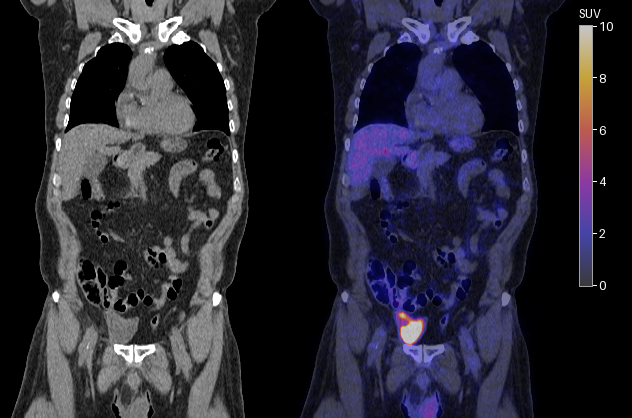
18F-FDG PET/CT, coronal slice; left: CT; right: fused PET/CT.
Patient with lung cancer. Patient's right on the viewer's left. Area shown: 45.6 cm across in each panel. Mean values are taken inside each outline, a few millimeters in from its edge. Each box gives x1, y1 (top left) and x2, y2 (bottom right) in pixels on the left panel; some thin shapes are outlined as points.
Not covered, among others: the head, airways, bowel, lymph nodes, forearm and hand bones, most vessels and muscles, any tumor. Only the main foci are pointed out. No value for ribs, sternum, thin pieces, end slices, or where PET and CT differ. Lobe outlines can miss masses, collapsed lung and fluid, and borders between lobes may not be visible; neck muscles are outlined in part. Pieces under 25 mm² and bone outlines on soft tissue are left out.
The plane lies in the front part of the trunk.
[{"structure": "urinary bladder", "location": "x1=110 y1=330 x2=130 y2=342", "uptake": "peak above SUV 10, the top of the scale"}, {"structure": "gallbladder", "location": "x1=82 y1=154 x2=106 y2=177", "uptake": "SUVmean 1.2"}, {"structure": "liver", "location": "x1=59 y1=124 x2=142 y2=200", "uptake": "SUVmean 2.4"}, {"structure": "right lower lobe", "location": "x1=66 y1=127 x2=69 y2=130"}, {"structure": "right middle lobe", "location": "x1=67 y1=81 x2=122 y2=126", "uptake": "SUVmean 0.5"}, {"structure": "left upper lobe", "location": "x1=164 y1=41 x2=228 y2=132", "uptake": "SUVmean 0.4"}, {"structure": "right upper lobe", "location": "x1=78 y1=43 x2=130 y2=83", "uptake": "SUVmean 0.4"}, {"structure": "pancreas", "location": "x1=127 y1=150 x2=160 y2=196", "uptake": "SUVmean 1.4"}, {"structure": "stomach", "location": "x1=161 y1=137 x2=187 y2=151 and x1=122 y1=142 x2=144 y2=166", "uptake": "SUVmean 1.8"}, {"structure": "left thyroid lobe", "location": "x1=148 y1=0 x2=164 y2=21"}, {"structure": "right thyroid lobe", "location": "x1=136 y1=0 x2=147 y2=21"}, {"structure": "myocardium", "location": "x1=153 y1=94 x2=196 y2=134", "uptake": "SUVmean 1.1"}, {"structure": "right atrium", "location": "x1=114 y1=84 x2=136 y2=128", "uptake": "SUVmean 1.1"}, {"structure": "left ventricle", "location": "x1=162 y1=99 x2=189 y2=130", "uptake": "SUVmean 1.3"}, {"structure": "right ventricle", "location": "x1=131 y1=103 x2=159 y2=134", "uptake": "SUVmean 1.4"}, {"structure": "aorta", "location": "x1=129 y1=51 x2=155 y2=93", "uptake": "SUVmean 1.4"}, {"structure": "left external iliac or femoral artery", "location": "outline 172,326 175,326 179,330 184,350 191,364 189,366 186,365 184,356 179,350 178,341 172,331"}, {"structure": "right external iliac or femoral artery", "location": "x1=78 y1=326 x2=93 y2=365", "uptake": "SUVmean 1.1"}, {"structure": "left external iliac or femoral vein", "location": "x1=170 y1=336 x2=181 y2=363"}, {"structure": "right external iliac or femoral vein", "location": "x1=87 y1=334 x2=97 y2=359"}, {"structure": "main pulmonary artery", "location": "x1=151 y1=69 x2=172 y2=100", "uptake": "SUVmean 1.5"}, {"structure": "left iliopsoas", "location": "x1=187 y1=300 x2=214 y2=361", "uptake": "SUVmean 0.9"}, {"structure": "right iliopsoas", "location": "x1=56 y1=306 x2=80 y2=351", "uptake": "SUVmean 0.7"}, {"structure": "left pubic bone", "location": "x1=134 y1=345 x2=155 y2=363", "uptake": "SUVmean 1.4"}, {"structure": "left ilium", "location": "x1=212 y1=292 x2=221 y2=305"}, {"structure": "right pubic bone", "location": "x1=114 y1=343 x2=131 y2=363", "uptake": "SUVmean 2.1"}, {"structure": "right ilium", "location": "x1=52 y1=291 x2=58 y2=301"}, {"structure": "left clavicle", "location": "x1=159 y1=17 x2=181 y2=42", "uptake": "SUVmean 1.3"}, {"structure": "right clavicle", "location": "x1=113 y1=19 x2=139 y2=42", "uptake": "SUVmean 1.5"}, {"structure": "right ribs", "location": "x1=108 y1=34 x2=121 y2=42 and x1=94 y1=47 x2=98 y2=55 and x1=79 y1=64 x2=83 y2=72 and x1=71 y1=79 x2=75 y2=89 and x1=66 y1=97 x2=69 y2=108 and x1=64 y1=114 x2=67 y2=126 and x1=56 y1=139 x2=59 y2=149 and x1=54 y1=172 x2=56 y2=175"}, {"structure": "left ribs", "location": "x1=173 y1=32 x2=189 y2=44 and x1=201 y1=45 x2=205 y2=51 and x1=217 y1=64 x2=221 y2=70 and x1=225 y1=79 x2=228 y2=89 and x1=227 y1=99 x2=231 y2=110 and x1=229 y1=120 x2=233 y2=130 and x1=233 y1=148 x2=236 y2=160 and x1=234 y1=178 x2=239 y2=188"}]
On PET there is increased uptake at x1=108 y1=311 x2=134 y2=344, in or next to the urinary bladder (peak above SUV 10, the top of the scale).